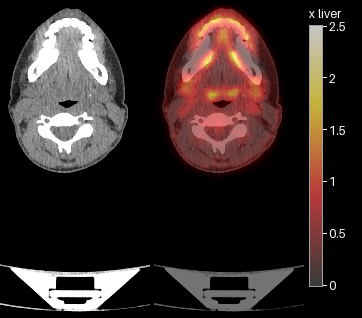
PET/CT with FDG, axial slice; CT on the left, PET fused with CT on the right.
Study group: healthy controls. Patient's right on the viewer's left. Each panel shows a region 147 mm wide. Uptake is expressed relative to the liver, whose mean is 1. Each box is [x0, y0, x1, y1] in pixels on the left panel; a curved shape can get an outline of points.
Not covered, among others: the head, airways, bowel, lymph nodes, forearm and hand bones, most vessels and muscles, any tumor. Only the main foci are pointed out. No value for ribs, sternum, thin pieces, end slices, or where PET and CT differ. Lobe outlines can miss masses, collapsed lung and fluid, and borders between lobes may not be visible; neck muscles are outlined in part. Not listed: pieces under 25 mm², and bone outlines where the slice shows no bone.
Level of the middle cervical spine.
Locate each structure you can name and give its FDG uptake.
Cervical vertebrae (parts of two levels): outline 59,113 78,117 72,125 47,127 63,143 72,140 80,127 83,130 92,129 89,136 74,140 69,152 64,148 60,151 55,140 43,137 39,132 40,126 50,122 47,117 42,120 44,123 37,122 40,115 52,118 and [80, 113, 92, 119] and [82, 124, 90, 128]
There is a focus of increased uptake at the level of the middle of the neck, over 4 cm in front of the spine (peak uptake 2.0 times the liver's mean), at [75, 51, 86, 66]. Focal uptake at the level of the middle of the neck, over 4 cm in front of the spine, at [49, 54, 58, 66]: peak uptake 1.8 times the liver's mean. There is a focus of increased uptake at the level of the middle of the neck, near the midline, in front of the spine (peak uptake 1.8 times the liver's mean), at [54, 92, 63, 98]. Focal uptake at the level of the middle of the neck, over 4 cm in front of the spine, near the midline, at [56, 16, 65, 23]: peak uptake 1.7 times the liver's mean. There is a focus of increased uptake at the level of the middle of the neck, over 4 cm in front of the spine (peak uptake 1.5 times the liver's mean), at [75, 19, 86, 25]. A focus of increased uptake lies at the level of the middle of the neck, left of the midline, in front of the spine, at [75, 90, 81, 95]; peak uptake 1.5 times the liver's mean.